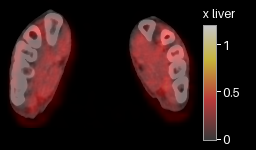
[18F]FDG PET/CT, axial slice; fused image.
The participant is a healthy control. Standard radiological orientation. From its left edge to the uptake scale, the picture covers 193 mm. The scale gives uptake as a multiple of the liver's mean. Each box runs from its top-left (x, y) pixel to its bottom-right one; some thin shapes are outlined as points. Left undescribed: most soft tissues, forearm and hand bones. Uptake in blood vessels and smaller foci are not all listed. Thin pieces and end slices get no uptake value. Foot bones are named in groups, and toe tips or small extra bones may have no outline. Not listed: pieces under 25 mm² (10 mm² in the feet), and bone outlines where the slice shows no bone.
The slice passes through the ankles or feet.
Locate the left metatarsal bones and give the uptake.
At (160, 29) to (187, 102) and (139, 20) to (155, 41); mean uptake 0.2 times the liver's.
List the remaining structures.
Right metatarsal bones: outline (50, 13) (58, 14) (62, 20) (56, 42) (50, 45) (42, 37) (31, 63) (33, 73) (27, 80) (23, 100) (16, 104) (11, 98) (11, 80) (17, 45) (29, 27) (42, 26); mean uptake 0.1 times the liver's